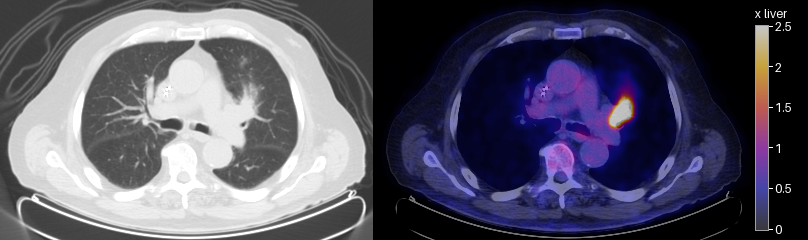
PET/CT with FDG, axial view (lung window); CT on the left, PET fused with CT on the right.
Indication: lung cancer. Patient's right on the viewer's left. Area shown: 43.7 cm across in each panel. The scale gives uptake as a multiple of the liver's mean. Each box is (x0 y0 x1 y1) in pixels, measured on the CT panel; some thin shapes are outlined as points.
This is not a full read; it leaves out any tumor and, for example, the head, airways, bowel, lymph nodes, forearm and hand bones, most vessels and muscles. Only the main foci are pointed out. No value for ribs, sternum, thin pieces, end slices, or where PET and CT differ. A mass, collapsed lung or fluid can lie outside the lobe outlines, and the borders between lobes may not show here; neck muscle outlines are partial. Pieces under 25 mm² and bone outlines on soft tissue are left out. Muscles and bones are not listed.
The slice passes through the chest.
The left lower lobe is at (213 146 289 189), mean uptake 0.2 times the liver's. Right lower lobe, (85 130 175 189), mean uptake 0.2 times the liver's. The left upper lobe is at (199 37 298 154), mean uptake 0.2 times the liver's. Right upper lobe, (81 40 194 150), mean uptake 0.2 times the liver's. Aorta (169 59 202 93) and (203 139 231 167): mean uptake 0.7 times the liver's. The pulmonary artery is at (196 81 240 142) and (156 103 189 115), mean uptake 0.7 times the liver's.
A focus of increased uptake lies in the chest, left of the midline, next to the left upper lobe and the pulmonary artery, at (232 94 256 126); peak above 2.5 times the liver's mean, the top of the scale.